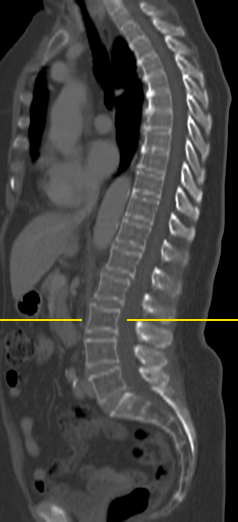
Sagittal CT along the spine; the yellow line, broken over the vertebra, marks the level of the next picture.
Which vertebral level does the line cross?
The line crosses the L3 vertebral body.
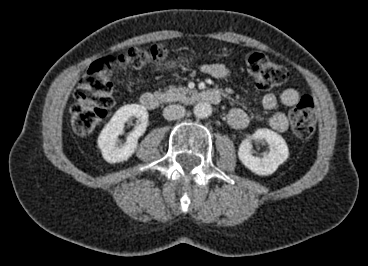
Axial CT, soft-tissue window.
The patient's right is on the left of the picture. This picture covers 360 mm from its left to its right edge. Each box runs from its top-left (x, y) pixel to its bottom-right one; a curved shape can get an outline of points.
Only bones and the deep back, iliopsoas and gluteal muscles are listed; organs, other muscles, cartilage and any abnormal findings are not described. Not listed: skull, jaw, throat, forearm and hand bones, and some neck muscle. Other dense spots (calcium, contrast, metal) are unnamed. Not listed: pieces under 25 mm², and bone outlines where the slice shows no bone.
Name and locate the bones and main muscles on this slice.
The part of L2 is at (181, 195) to (189, 209) and (173, 172) to (178, 178) and (194, 176) to (200, 183). The L3 vertebra is at outline (182, 122) (206, 127) (210, 135) (210, 160) (233, 183) (216, 175) (204, 183) (198, 172) (191, 172) (202, 161) (201, 156) (193, 152) (177, 152) (173, 158) (183, 174) (173, 169) (168, 177) (156, 167) (147, 167) (167, 154) (171, 130). Left deep back muscles: (193, 182) to (253, 223). Right deep back muscles: (116, 173) to (178, 218). Left psoas: (216, 135) to (235, 171). The right psoas is at (137, 128) to (164, 160).